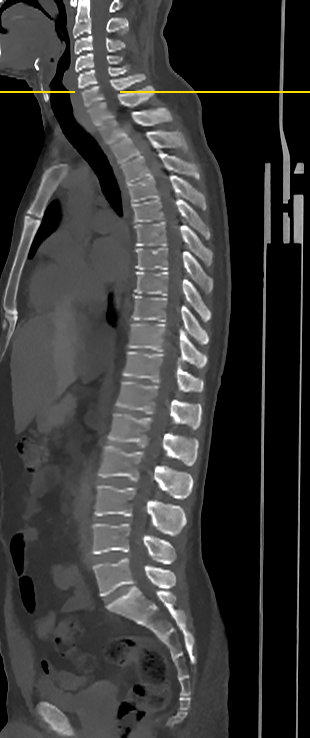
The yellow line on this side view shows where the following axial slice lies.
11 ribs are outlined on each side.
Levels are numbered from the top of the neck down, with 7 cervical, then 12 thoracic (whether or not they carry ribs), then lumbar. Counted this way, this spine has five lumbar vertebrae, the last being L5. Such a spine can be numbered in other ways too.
The line crosses the C6 vertebral body.
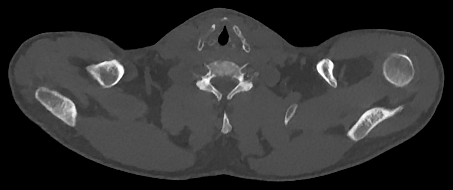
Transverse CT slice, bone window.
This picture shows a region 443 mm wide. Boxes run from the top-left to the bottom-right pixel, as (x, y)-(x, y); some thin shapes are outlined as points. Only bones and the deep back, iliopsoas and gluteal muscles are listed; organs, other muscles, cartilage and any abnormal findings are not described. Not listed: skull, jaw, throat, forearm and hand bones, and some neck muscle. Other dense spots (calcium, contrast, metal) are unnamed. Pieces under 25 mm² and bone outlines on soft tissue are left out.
| Structure | Location |
|---|---|
| C6 | (203, 59)-(249, 80) and (230, 84)-(252, 95) and (195, 84)-(217, 94) and (246, 71)-(257, 78) |
| part of C7 | (221, 104)-(231, 133) and (241, 79)-(251, 83) |
| left clavicle | (316, 58)-(339, 86) |
| right clavicle | (88, 58)-(125, 87) |
| left humerus | (381, 45)-(415, 90) |
| left scapula | (343, 107)-(386, 143) and (286, 110)-(297, 129) |
| right scapula | (35, 76)-(80, 129) |
| left paraspinal muscles (part) | (233, 99)-(258, 138) |
| right paraspinal muscles (part) | (188, 96)-(215, 133) |